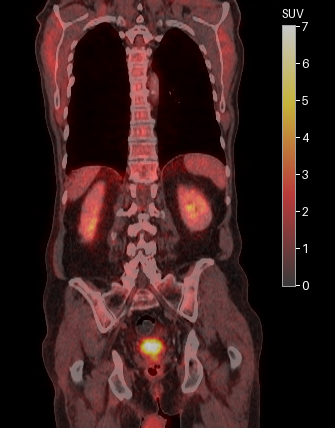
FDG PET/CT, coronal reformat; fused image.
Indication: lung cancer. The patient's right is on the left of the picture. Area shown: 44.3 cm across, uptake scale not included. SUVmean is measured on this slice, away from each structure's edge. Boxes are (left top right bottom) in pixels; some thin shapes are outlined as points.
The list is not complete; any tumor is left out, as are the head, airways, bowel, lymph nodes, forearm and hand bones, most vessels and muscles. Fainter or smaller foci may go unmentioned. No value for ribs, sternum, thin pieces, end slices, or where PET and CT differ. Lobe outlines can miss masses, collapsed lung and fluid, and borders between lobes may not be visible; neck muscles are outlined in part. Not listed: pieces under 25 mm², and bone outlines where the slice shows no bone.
The plane lies in the back part of the trunk.
Bladder, (138 338 164 361), peak above the display maximum of SUV 7. Left kidney, (177 186 211 230), mean SUV 2.5, above the liver. Right kidney, (77 180 103 241), mean SUV 1.9, similar to the liver. Liver, (68 165 99 200), mean SUV 1.9. Lower lobe of the left lung, (151 53 225 168), mean SUV 0.3, well below the liver. Lower lobe of the right lung (66 71 129 174): mean SUV 0.3, well below the liver. Upper lobe of the left lung (156 30 209 82): mean SUV 0.3, well below the liver. Upper lobe of the right lung (71 23 125 100): mean SUV 0.3, well below the liver. Spleen (184 152 225 189): mean SUV 1.7, similar to the liver. Aorta at (149 71 159 102). Left paraspinal muscles, (144 0 163 29) and (154 235 167 243), mean SUV 0.7. Right paraspinal muscles (115 0 136 25): mean SUV 0.9. The left gluteus maximus is at (228 370 249 416) and (226 308 249 352), mean SUV 0.7. The right gluteus maximus is at (55 325 77 369) and (76 400 92 427), mean SUV 0.8. Left gluteus medius, (200 267 233 339), mean SUV 0.7. Right gluteus medius (63 287 94 337) and (71 351 73 354): mean SUV 0.7. Left pelvic bone (182 329 202 393): mean SUV 0.7. The left iliac bone is at outline 206,257 207,259 208,257 213,259 214,262 206,267 199,276 197,292 195,293 197,314 194,322 192,322 179,312 184,299 184,278 188,278 193,273 196,263, mean SUV 1.3. Right iliac bone, outline 71,278 79,278 88,289 100,293 103,307 113,319 113,324 106,331 100,331 98,328 88,300 69,284 68,282, mean SUV 1.3. The right pelvic bone is at (109 349 131 399), mean SUV 0.6. The sacrum is at (151 274 183 311) and (101 282 133 320) and (130 289 157 309), mean SUV 1.0. Left femur (228 345 240 367): mean SUV 0.3. Right femur at (70 360 82 382). The left scapula is at outline 225,2 228,4 228,10 216,30 222,62 223,108 220,102 222,89 220,54 215,32 210,25 198,22 194,17 207,24 217,24. Right scapula at outline 54,6 56,6 56,7 58,8 58,14 63,23 69,23 70,22 70,19 76,19 77,17 84,17 84,18 82,18 81,20 76,20 75,22 70,23 69,25 67,25 66,26 62,34 62,38 61,39 61,42 59,43 59,46 58,47 58,52 57,53 57,59 56,60 56,70 55,71 55,82 58,88 58,108 56,108 54,104 54,92 56,89 56,84 55,83 55,79 54,78 54,71 55,70 55,64 56,63 56,51 57,50 57,45 60,40 60,38 62,37 62,26 59,22 54,12. The vertebrae (parts of 17 levels) are at (137 4 141 10) and (137 15 142 22) and (118 17 124 25) and (156 21 161 25) and (127 24 148 35) and (126 32 134 42) and (143 34 152 42) and (132 47 136 50) and (128 51 147 65) and (128 66 146 80) and (130 81 147 93) and (130 94 148 106) and (130 109 153 123) and (128 124 155 140) and (128 143 156 159) and (128 161 157 181) and (129 184 134 196) and (151 184 156 196) and (118 203 134 215) and outline 151,203 156,210 164,212 163,217 149,215 147,221 152,227 150,232 141,226 134,236 132,225 138,221 137,214 148,214 and (127 225 131 236) and (153 225 155 234) and (111 233 116 239) and (131 235 152 254) and (126 242 130 254) and (151 242 155 254) and (128 252 150 271) and (144 259 156 277) and (123 263 136 281), mean SUV 1.8. Right ribs at (83 17 114 29) and (119 32 124 37) and (71 41 75 50) and (126 47 128 53) and (68 54 72 61) and (67 64 71 76) and (67 77 73 97) and (63 107 66 119) and (63 126 68 140) and (62 154 66 168) and (62 191 65 204). Left ribs: outline 167,21 176,21 177,23 188,26 192,30 194,35 186,31 185,29 182,29 181,27 177,27 176,25 167,25 165,23 and (154 36 161 40) and (200 45 205 53) and (147 47 150 55) and (205 60 209 68) and (210 75 214 83) and (212 92 216 100) and (215 113 219 123) and (220 137 224 149) and (226 165 228 175) and (227 197 230 204).
On PET there is increased uptake at (187 206 191 209), in or next to the left kidney (SUV up to 4.5 here).